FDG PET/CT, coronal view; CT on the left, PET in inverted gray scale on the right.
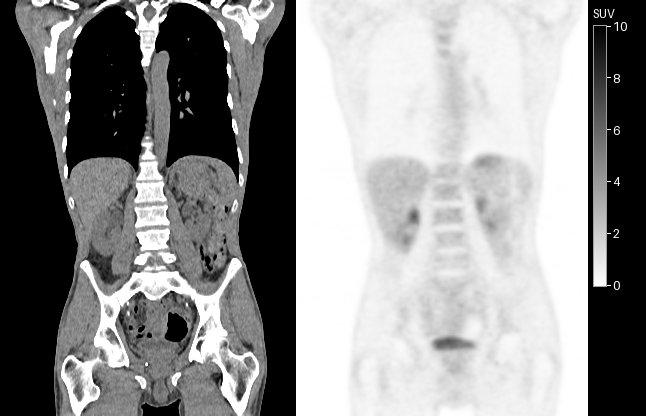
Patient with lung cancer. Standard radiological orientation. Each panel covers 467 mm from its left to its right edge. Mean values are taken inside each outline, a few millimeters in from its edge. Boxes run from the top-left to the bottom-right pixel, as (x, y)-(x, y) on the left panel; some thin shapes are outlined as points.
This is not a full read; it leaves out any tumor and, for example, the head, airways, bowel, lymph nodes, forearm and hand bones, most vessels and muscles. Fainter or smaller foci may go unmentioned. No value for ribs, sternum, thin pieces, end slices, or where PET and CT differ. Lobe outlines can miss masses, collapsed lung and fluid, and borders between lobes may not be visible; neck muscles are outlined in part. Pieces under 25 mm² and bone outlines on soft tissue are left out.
The plane lies in the middle of the trunk.
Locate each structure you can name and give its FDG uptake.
| Structure | Location | Uptake |
|---|---|---|
| left adrenal gland | (168, 172)-(174, 183) | - |
| right adrenal gland | (128, 172)-(131, 181) | - |
| urinary bladder | (140, 343)-(165, 353) | peak SUV 6.2 in this picture |
| left kidney | (192, 214)-(210, 237) | SUVmean about 2.6, similar to the liver |
| right kidney | (93, 210)-(115, 254) | SUVmean about 2.8, above the liver |
| liver | (69, 157)-(129, 239) | SUVmean about 2.3 |
| left lower lobe | (166, 66)-(238, 177) | SUVmean about 0.6, well below the liver |
| right lower lobe | (66, 64)-(144, 173) | SUVmean about 0.5, well below the liver |
| left upper lobe | (155, 4)-(226, 95) | SUVmean about 0.4, well below the liver |
| right upper lobe | (70, 7)-(140, 91) | SUVmean about 0.4, well below the liver |
| pancreas | (183, 184)-(203, 194) | - |
| spleen | outline (192, 156) (214, 157) (228, 165) (235, 176) (233, 198) (230, 203) (226, 203) (221, 196) (215, 167) (210, 162) | SUVmean about 1.7, below the liver |
| stomach | (173, 157)-(207, 181) | SUVmean about 2.9, above the liver |
| aorta | (151, 51)-(169, 164) | SUVmean about 1.8, below the liver |
| pulmonary artery | (185, 90)-(188, 96) | - |
| left gluteus medius | (227, 272)-(259, 348) | SUVmean about 0.6 |
| right gluteus medius | (60, 274)-(92, 357) | SUVmean about 0.6 |
| left gluteus minimus | outline (220, 298) (226, 298) (229, 318) (240, 341) (239, 349) (233, 346) (223, 325) (218, 308) | SUVmean about 0.7 |
| right gluteus minimus | outline (95, 307) (98, 307) (99, 319) (92, 342) (83, 351) (74, 353) (87, 336) | SUVmean about 0.5 |
| left iliopsoas | outline (166, 191) (168, 191) (174, 202) (179, 220) (198, 255) (198, 261) (200, 262) (198, 276) (202, 281) (214, 281) (220, 275) (223, 275) (219, 286) (210, 293) (201, 293) (198, 285) (185, 269) (180, 259) (180, 253) (171, 235) (171, 219) (168, 216) (169, 201) | SUVmean about 0.7 |
| right psoas | (111, 193)-(134, 273) | SUVmean about 0.7 |
| right iliopsoas | (94, 274)-(116, 293) | - |
| left ilium and acetabulum | outline (232, 259) (239, 260) (240, 267) (226, 283) (217, 304) (220, 325) (226, 334) (224, 338) (211, 338) (201, 346) (199, 344) (197, 349) (201, 352) (202, 361) (189, 361) (189, 352) (201, 319) (196, 306) (196, 294) (199, 296) (214, 294) (222, 284) | SUVmean about 1.2 |
| left inferior pubic (ischiopubic) ramus | (171, 373)-(179, 385) | - |
| right ilium and acetabulum | outline (83, 260) (87, 260) (87, 265) (102, 293) (105, 296) (111, 296) (115, 292) (117, 294) (118, 312) (114, 319) (114, 327) (122, 343) (122, 348) (125, 350) (127, 366) (125, 364) (111, 366) (109, 364) (109, 352) (94, 344) (94, 337) (101, 319) (101, 304) (90, 279) (80, 267) (80, 262) | SUVmean about 1.1 |
| right inferior pubic (ischiopubic) ramus | (135, 375)-(145, 387) | - |
| sacrum | (117, 272)-(191, 301) | SUVmean about 1.7 |
| left clavicle | (211, 0)-(224, 6) | - |
| right clavicle | (54, 0)-(77, 8) | SUVmean about 0.9 |
| left femur | (201, 335)-(257, 415) | SUVmean about 0.6 |
| right femur | (61, 345)-(111, 415) | SUVmean about 0.7 |
| left humerus | (247, 0)-(272, 21) | SUVmean about 0.4 |
| left scapula | (222, 4)-(257, 42) | SUVmean about 1.1 |
| right scapula | outline (69, 17) (71, 17) (72, 21) (57, 37) (54, 68) (52, 74) (50, 74) (46, 70) (45, 47) (48, 47) (51, 42) (51, 24) (52, 22) (67, 21) and (32, 0)-(48, 6) | SUVmean about 1.0 |
| vertebrae (parts of 11 levels) | (129, 0)-(134, 3) and (152, 0)-(168, 8) and (135, 2)-(147, 10) and (137, 9)-(158, 31) and (140, 32)-(156, 48) and (141, 49)-(153, 63) and (142, 62)-(147, 65) and (143, 142)-(151, 147) and (142, 152)-(153, 158) and (138, 161)-(161, 179) and (135, 182)-(165, 201) and (135, 204)-(168, 226) and (137, 229)-(168, 248) and (135, 253)-(151, 263) and (157, 253)-(174, 261) and (145, 264)-(164, 269) | SUVmean about 2.3 |
| right ribs | (95, 0)-(118, 10) and (126, 11)-(133, 18) and (74, 28)-(80, 36) and (135, 30)-(137, 33) and (67, 51)-(71, 59) and (66, 69)-(70, 81) and (65, 92)-(69, 102) and (65, 112)-(68, 125) and (62, 137)-(65, 151) and (64, 165)-(66, 177) and (69, 197)-(73, 207) | - |
| left ribs | outline (175, 0) (195, 0) (196, 2) (200, 2) (203, 6) (205, 6) (207, 10) (192, 5) (191, 3) (180, 3) (179, 1) and (159, 15)-(165, 21) and (217, 22)-(224, 31) and (224, 41)-(228, 51) and (227, 66)-(229, 78) and (227, 96)-(231, 108) and (231, 120)-(237, 134) and (237, 148)-(242, 162) and (239, 174)-(242, 185) and (231, 201)-(236, 211) | - |
On PET there is increased uptake at (137, 337)-(175, 349), in or next to the urinary bladder (peak SUV 6.6 in this picture). On PET there is increased uptake at (192, 223)-(196, 226), in or next to the left kidney (peak SUV 4.2 in this picture). On PET there is increased uptake at (107, 236)-(112, 243), in or next to the right kidney (peak SUV 4.5 in this picture).
Further areas of uptake in the abdomen or pelvis: (112, 210)-(121, 222) and (182, 201)-(186, 209); brightest of these: peak SUV 6.3 in this picture.